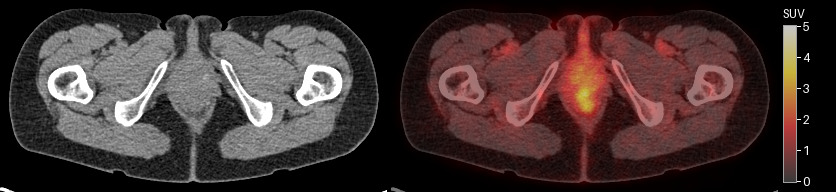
18F-FDG PET/CT, axial view; CT on the left, PET fused with CT on the right.
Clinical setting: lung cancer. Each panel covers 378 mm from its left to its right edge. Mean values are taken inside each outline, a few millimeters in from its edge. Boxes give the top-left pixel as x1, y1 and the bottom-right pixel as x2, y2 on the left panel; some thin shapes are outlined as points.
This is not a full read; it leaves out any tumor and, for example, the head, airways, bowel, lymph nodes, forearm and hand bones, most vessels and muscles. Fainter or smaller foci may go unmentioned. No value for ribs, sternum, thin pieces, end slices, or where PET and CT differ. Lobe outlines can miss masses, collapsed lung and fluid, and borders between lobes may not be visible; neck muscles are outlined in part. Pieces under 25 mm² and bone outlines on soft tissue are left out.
Pelvic level.
| Structure | Location | Uptake |
|---|---|---|
| left gluteus maximus | x1=223 y1=107 x2=336 y2=158 | SUVmean 0.6 |
| right gluteus maximus | x1=52 y1=106 x2=168 y2=155 | SUVmean 0.6 |
| left inferior pubic (ischiopubic) ramus and ischium | outline 221,59 230,64 247,95 261,102 270,102 271,117 265,125 252,123 243,102 221,69 | SUVmean 1.0 |
| right inferior pubic (ischiopubic) ramus and ischium | outline 164,61 165,71 146,99 142,114 131,125 123,125 115,117 117,102 137,98 | SUVmean 0.9 |
| left femur | x1=297 y1=65 x2=342 y2=104 | SUVmean 0.8 |
| right femur | x1=47 y1=65 x2=92 y2=103 | SUVmean 0.7 |